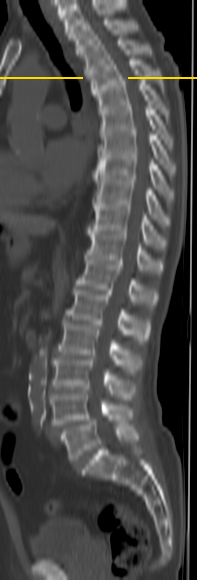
Sagittal CT along the spine; the yellow line, broken over the vertebra, marks the level of the next picture.
The line runs through the body of T4.
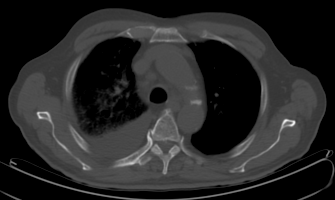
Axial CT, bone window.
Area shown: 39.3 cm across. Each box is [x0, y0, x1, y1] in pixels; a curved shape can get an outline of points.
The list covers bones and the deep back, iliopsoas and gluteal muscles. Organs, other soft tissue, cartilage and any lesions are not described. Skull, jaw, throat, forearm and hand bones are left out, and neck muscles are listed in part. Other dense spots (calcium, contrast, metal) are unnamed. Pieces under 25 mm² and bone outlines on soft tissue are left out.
On this slice:
- T4 vertebra: [151, 114, 179, 141] and [155, 152, 177, 173]
- Part of T5: [138, 154, 150, 165] and [151, 144, 162, 153] and [169, 145, 178, 153]
- Left 2nd rib: [203, 33, 233, 47]
- Left 3rd rib: [260, 78, 266, 113]
- Left 4th rib: [230, 134, 254, 157]
- Left 5th rib: [179, 137, 195, 158]
- Right 2nd rib: [118, 31, 126, 35]
- Right 3rd rib: [66, 58, 79, 96]
- Right 4th rib: [69, 126, 88, 151]
- Right 5th rib: outline 148,131 152,140 149,149 134,163 115,166 118,160 140,150 147,143
- Sternum: [150, 27, 184, 42]
- Left scapula: outline 286,118 294,120 295,123 282,129 278,141 272,147 248,161 242,171 232,170 267,149 277,139 282,121
- Right scapula: outline 39,111 49,113 55,137 88,165 89,169 84,169 56,141 51,124 37,116
- Left deep back muscles: [170, 157, 196, 174]
- Right deep back muscles: [138, 158, 161, 174]